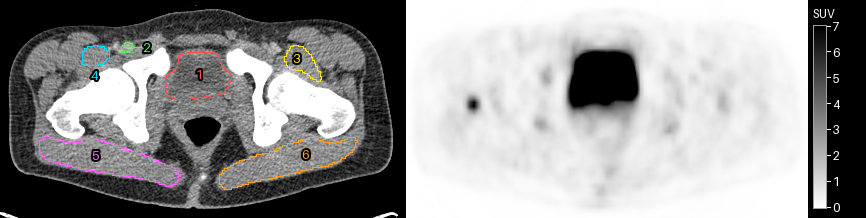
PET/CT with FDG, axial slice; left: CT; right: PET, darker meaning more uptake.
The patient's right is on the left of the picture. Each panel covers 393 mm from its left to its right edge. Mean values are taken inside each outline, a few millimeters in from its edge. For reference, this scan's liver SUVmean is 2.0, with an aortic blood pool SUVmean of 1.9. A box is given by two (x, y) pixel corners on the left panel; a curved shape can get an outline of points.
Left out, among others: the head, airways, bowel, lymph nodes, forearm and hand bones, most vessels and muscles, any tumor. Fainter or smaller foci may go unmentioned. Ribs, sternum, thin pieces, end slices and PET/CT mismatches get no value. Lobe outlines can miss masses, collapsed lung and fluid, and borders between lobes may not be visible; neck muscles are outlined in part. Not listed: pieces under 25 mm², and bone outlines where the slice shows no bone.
Pelvis.
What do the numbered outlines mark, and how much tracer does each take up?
1: bladder, peak above the display maximum of SUV 7
2: right femoral vein
3: left iliopsoas muscle, mean SUV 0.7
4: right iliopsoas muscle, mean SUV 0.5
5: right gluteus maximus, mean SUV 0.6
6: left gluteus maximus, mean SUV 0.6
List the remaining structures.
Left femoral artery: (272, 43)-(278, 52)
Right femoral artery: (113, 43)-(118, 49)
Left acetabulum, superior pubic ramus and ischium: outline (235, 50) (241, 50) (271, 68) (261, 86) (261, 99) (281, 108) (286, 121) (281, 125) (277, 141) (268, 146) (259, 146) (253, 139) (255, 79) (249, 72) (233, 72) (225, 62) (227, 53); mean SUV 1.0
Right acetabulum, superior pubic ramus and ischium: outline (159, 48) (168, 54) (169, 69) (163, 75) (153, 75) (146, 83) (144, 127) (148, 138) (136, 142) (127, 138) (113, 121) (116, 114) (128, 110) (139, 98) (138, 83) (122, 66) (152, 56); mean SUV 1.3
Left femur: (268, 71)-(354, 137); mean SUV 0.7
Right femur: (46, 68)-(134, 138); mean SUV 0.6 outside the focus
Focal uptake in the right femur, at (62, 99)-(71, 109): SUV up to 6.9 here.